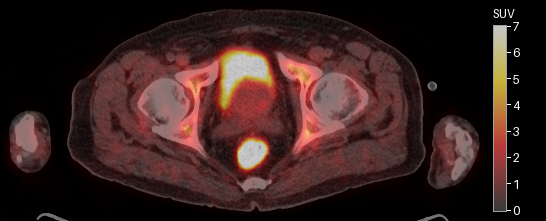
PET/CT with FDG, axial view; PET fused with CT.
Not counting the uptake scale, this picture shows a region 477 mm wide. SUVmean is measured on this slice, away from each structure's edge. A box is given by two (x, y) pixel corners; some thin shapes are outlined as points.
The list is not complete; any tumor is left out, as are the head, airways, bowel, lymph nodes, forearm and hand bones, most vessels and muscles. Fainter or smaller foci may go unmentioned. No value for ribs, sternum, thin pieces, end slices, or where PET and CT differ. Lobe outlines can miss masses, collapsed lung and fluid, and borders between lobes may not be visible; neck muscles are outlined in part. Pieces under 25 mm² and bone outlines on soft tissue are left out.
The slice passes through the pelvis.
On this slice:
- Bladder: (220, 46)-(274, 105); peak above the display maximum of SUV 7
- Left femoral artery: (324, 49)-(333, 57)
- Right femoral artery: (166, 53)-(174, 62)
- Left femoral vein: (309, 46)-(323, 62)
- Right femoral vein: (175, 53)-(188, 65)
- Left gluteus maximus: (273, 132)-(403, 192); mean SUV 0.8
- Right gluteus maximus: outline (103, 141) (202, 167) (225, 181) (231, 195) (221, 199) (177, 183) (116, 168) (101, 159) (100, 144); mean SUV 0.8
- Left gluteus medius: (378, 107)-(396, 134)
- Right gluteus medius: (90, 89)-(125, 142); mean SUV 0.8
- Left gluteus minimus: (367, 98)-(382, 122)
- Right gluteus minimus: outline (120, 104) (132, 122) (145, 130) (146, 135) (135, 134) (121, 125) (115, 111)
- Left iliopsoas muscle: (337, 56)-(357, 71); mean SUV 0.8
- Right iliopsoas muscle: (133, 56)-(166, 72); mean SUV 1.0
- Left pelvic bone around the acetabulum: outline (277, 52) (322, 72) (306, 89) (306, 100) (318, 112) (342, 124) (334, 131) (312, 138) (299, 151) (293, 147) (303, 129) (300, 86) (281, 71) (275, 55); mean SUV 2.5
- Right pelvic bone around the acetabulum: outline (217, 59) (219, 71) (216, 78) (204, 86) (199, 95) (196, 131) (202, 151) (158, 134) (153, 129) (179, 118) (186, 106) (186, 96) (190, 97) (189, 90) (175, 82) (175, 75) (186, 70) (203, 69); mean SUV 2.2
- Coccyx or lowest sacrum: (241, 178)-(266, 189)
- Left femur: (310, 72)-(369, 122); mean SUV 0.8
- Right femur: (137, 78)-(189, 126); mean SUV 0.7
Further areas of uptake in the abdomen or pelvis: (237, 139)-(267, 168); peak above the display maximum of SUV 7.